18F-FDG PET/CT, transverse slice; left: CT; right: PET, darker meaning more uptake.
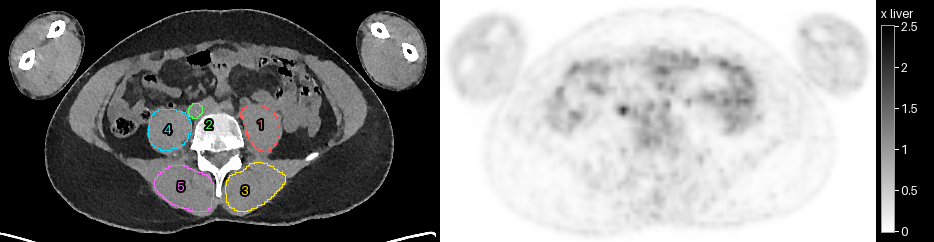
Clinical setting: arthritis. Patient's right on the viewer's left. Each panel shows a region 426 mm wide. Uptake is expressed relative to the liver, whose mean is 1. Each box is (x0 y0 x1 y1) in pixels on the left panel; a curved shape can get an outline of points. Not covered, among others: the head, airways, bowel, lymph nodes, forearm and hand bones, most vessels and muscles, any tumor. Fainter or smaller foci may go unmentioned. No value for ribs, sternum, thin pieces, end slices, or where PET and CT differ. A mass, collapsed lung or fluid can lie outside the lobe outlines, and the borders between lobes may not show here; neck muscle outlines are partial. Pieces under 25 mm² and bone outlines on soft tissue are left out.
Level of the iliac crests.
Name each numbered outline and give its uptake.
1: left psoas muscle, about 0.2 x liver
2: right common iliac vein
3: left paraspinal muscles, about 0.3 x liver
4: right psoas muscle, about 0.2 x liver
5: right paraspinal muscles, about 0.3 x liver
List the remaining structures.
Left common iliac artery: (220 100 231 110)
Right common iliac artery: (202 97 214 107)
Left common iliac vein: (206 103 222 111)
Left iliac bone: (299 147 324 164)
Vertebra: (192 114 243 152) and outline 235,157 240,162 240,169 230,170 226,174 220,187 220,196 216,196 215,177 211,172 198,170 199,159 220,171; about 0.7 x liver